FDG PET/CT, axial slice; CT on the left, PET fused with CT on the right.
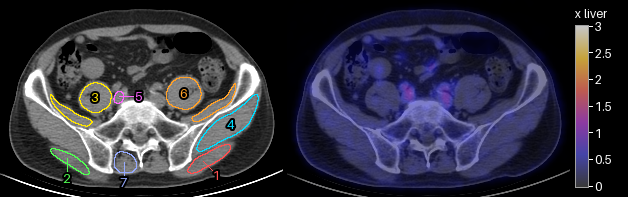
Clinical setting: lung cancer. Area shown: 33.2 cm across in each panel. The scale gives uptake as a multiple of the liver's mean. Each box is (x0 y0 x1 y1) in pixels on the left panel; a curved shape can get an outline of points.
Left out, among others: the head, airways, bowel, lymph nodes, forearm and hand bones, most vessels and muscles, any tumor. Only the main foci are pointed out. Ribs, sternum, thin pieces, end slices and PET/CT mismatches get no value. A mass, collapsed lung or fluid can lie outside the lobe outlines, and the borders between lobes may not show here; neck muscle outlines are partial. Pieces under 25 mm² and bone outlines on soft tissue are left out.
Pelvis.
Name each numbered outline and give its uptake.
1: left gluteus maximus, mean uptake 0.3 times the liver's
2: right gluteus maximus, mean uptake 0.3 times the liver's
3: right psoas and iliacus, mean uptake 0.3 times the liver's
4: left gluteus medius, mean uptake 0.3 times the liver's
5: right iliac vein
6: left psoas and iliacus, mean uptake 0.3 times the liver's
7: right deep back muscles, mean uptake 0.3 times the liver's
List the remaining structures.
Left iliac artery: (152 84 162 89)
Right iliac artery: (113 82 121 90)
Left iliac vein: (149 91 164 107)
Left deep back muscles: (145 152 165 172); mean uptake 0.3 times the liver's
Right gluteus medius: outline 27,100 37,104 77,137 84,146 85,154 80,156 42,135 29,118; mean uptake 0.3 times the liver's
Left ilium: outline 242,64 248,64 256,72 258,81 253,93 209,122 195,140 190,160 181,168 170,170 170,145 190,127 207,121 230,103 237,90; mean uptake 0.3 times the liver's
Right ilium: outline 38,69 42,73 51,105 73,125 90,130 110,147 111,172 94,168 89,163 89,153 80,135 26,95 25,84 28,77; mean uptake 0.3 times the liver's
Sacrum: (91 100 187 160); mean uptake 0.4 times the liver's